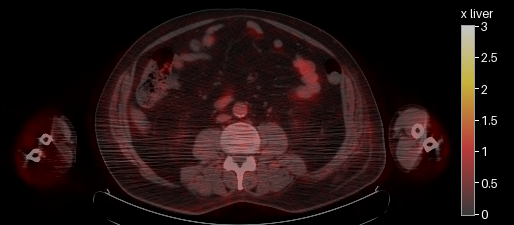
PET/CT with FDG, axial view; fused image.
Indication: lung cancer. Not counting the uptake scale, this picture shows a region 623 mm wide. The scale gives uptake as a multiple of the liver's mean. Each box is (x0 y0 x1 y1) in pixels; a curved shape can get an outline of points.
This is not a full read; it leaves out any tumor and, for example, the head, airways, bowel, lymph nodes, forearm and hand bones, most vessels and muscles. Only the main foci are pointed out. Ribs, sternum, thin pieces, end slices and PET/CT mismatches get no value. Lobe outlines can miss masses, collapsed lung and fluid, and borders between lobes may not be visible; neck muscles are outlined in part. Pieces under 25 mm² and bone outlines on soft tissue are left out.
The slice passes through the abdomen.
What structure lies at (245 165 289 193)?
Left deep back muscles, mean uptake 0.3 times the liver's.
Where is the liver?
At (131 108 147 129).
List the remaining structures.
Right psoas: (193 129 219 161); mean uptake 0.3 times the liver's
Inferior vena cava: (217 114 229 121)
Vertebrae (parts of two levels): (222 123 259 152) and (223 157 231 168) and (248 157 255 169) and outline 230,162 233,162 238,168 241,168 246,162 251,166 251,170 246,169 242,173 240,189 238,188 237,173 233,169 227,169 227,165
Right deep back muscles: (191 169 235 194); mean uptake 0.3 times the liver's
Left psoas: (259 123 285 155); mean uptake 0.3 times the liver's
Aorta: (232 102 247 117); mean uptake 0.6 times the liver's